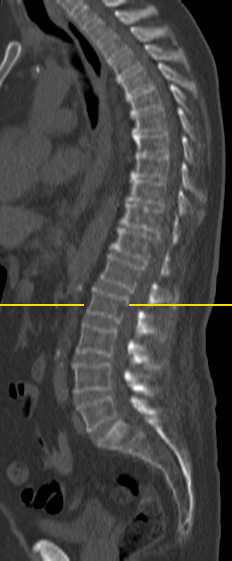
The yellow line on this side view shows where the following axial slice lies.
The line crosses the L2 vertebral body.
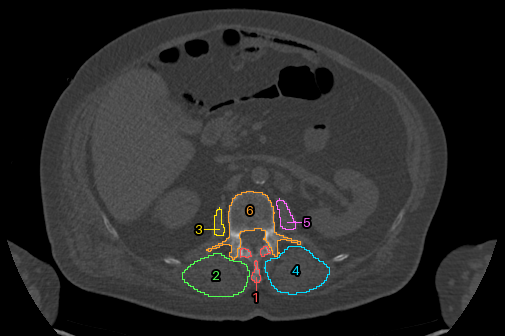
Transverse CT slice, bone window.
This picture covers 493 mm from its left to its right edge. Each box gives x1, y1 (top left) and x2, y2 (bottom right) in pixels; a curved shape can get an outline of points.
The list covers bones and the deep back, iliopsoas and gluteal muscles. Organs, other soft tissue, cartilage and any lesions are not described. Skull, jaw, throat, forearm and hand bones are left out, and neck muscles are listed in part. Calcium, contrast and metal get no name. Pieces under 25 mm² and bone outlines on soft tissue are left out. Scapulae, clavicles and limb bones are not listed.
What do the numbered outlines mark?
1: L1 vertebra
2: right deep back muscles
3: right psoas
4: left deep back muscles
5: left psoas
6: L2 vertebra
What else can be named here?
Left 11th rib: x1=393 y1=209 x2=403 y2=228
Left 12th rib: x1=334 y1=253 x2=347 y2=260
Right 11th rib: x1=102 y1=213 x2=116 y2=234
Right 12th rib: x1=163 y1=258 x2=179 y2=263